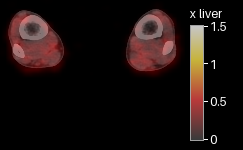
18F-FDG PET/CT, axial view; PET fused with CT.
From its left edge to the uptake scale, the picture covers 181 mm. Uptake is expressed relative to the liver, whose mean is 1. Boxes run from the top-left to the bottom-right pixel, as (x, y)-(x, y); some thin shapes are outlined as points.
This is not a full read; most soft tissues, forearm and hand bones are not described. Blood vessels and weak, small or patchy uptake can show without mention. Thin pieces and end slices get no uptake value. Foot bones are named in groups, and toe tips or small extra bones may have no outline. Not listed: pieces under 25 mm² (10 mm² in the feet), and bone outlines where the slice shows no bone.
The slice passes through the lower legs.
Anatomy and uptake:
Left fibula: (162, 41)-(172, 54)
Right fibula: (13, 44)-(24, 57)
Left tibia: (135, 14)-(162, 39); mean uptake 0.1 times the liver's
Right tibia: (19, 15)-(47, 39); mean uptake 0.1 times the liver's